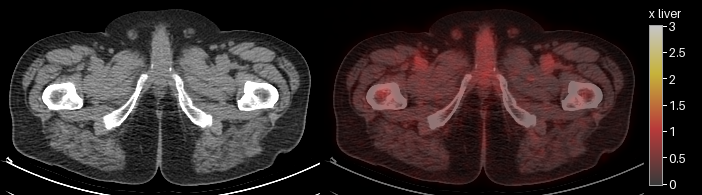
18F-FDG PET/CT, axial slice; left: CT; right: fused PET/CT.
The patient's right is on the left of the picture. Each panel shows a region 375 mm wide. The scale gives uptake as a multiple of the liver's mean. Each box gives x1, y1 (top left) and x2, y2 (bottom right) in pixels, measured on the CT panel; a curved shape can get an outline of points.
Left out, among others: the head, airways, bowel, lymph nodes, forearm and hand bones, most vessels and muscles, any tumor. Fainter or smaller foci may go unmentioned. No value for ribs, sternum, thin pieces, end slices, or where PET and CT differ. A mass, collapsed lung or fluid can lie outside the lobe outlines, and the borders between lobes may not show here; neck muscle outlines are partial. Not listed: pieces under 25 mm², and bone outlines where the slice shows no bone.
Pelvic level.
| Structure | Location | Uptake |
|---|---|---|
| left gluteus maximus | x1=195 y1=119 x2=268 y2=171 | mean uptake 0.3 times the liver's |
| right gluteus maximus | x1=46 y1=122 x2=123 y2=168 | mean uptake 0.3 times the liver's |
| left iliopsoas | x1=236 y1=71 x2=249 y2=84 | - |
| right iliopsoas | x1=72 y1=75 x2=79 y2=83 | - |
| left inferior pubic (ischiopubic) ramus and ischium | outline 173,74 180,78 192,104 211,117 210,125 202,127 194,123 182,109 | mean uptake 0.2 times the liver's |
| right inferior pubic (ischiopubic) ramus and ischium | outline 141,75 146,75 146,78 131,110 119,125 108,129 104,117 128,101 | mean uptake 0.3 times the liver's |
| left femur | x1=239 y1=81 x2=278 y2=110 | mean uptake 0.4 times the liver's |
| right femur | x1=42 y1=82 x2=81 y2=109 | mean uptake 0.5 times the liver's |